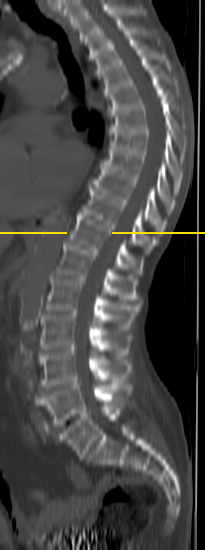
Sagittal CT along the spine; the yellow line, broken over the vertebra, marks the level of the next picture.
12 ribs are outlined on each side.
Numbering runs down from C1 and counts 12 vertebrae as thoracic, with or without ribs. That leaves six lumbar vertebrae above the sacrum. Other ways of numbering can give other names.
The line crosses the T12 vertebral body.
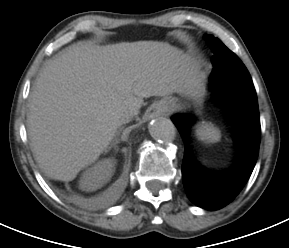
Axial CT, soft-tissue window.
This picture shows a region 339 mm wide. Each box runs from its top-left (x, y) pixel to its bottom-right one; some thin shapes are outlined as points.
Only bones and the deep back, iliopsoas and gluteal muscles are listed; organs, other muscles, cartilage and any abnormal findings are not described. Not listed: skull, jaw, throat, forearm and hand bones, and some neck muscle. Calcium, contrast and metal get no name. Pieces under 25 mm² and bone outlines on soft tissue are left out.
[{"structure": "part of T10", "location": "(153, 218) to (161, 223)"}, {"structure": "part of T11", "location": "(138, 194) to (170, 207)"}, {"structure": "T12 vertebra", "location": "(135, 145) to (175, 194) and (160, 189) to (170, 194)"}, {"structure": "left deep back muscles", "location": "(161, 204) to (205, 229)"}, {"structure": "right deep back muscles", "location": "(101, 205) to (150, 227)"}, {"structure": "right ribs", "location": "(23, 82) to (28, 97) and (20, 125) to (25, 141) and (35, 173) to (60, 202) and (107, 206) to (123, 213)"}, {"structure": "left ribs", "location": "(233, 46) to (238, 52) and (253, 77) to (258, 92) and (260, 116) to (264, 132) and (246, 163) to (259, 191) and (189, 207) to (204, 214)"}]